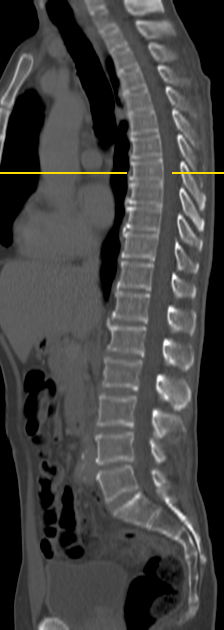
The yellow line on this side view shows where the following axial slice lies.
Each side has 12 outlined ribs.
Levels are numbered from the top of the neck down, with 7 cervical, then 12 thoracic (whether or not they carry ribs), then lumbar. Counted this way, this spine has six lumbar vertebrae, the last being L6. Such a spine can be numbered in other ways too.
The slice is at T8.
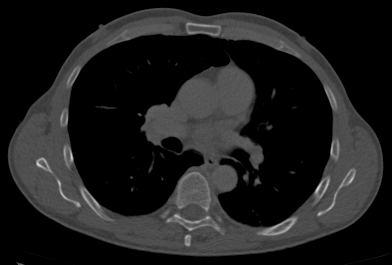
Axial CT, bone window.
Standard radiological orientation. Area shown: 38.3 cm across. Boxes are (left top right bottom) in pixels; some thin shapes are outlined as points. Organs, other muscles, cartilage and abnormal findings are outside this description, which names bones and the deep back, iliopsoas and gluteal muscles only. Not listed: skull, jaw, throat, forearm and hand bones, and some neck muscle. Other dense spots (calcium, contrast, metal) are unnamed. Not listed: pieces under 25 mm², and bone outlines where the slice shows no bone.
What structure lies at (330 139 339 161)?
Left rib 6.
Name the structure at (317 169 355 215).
Left scapula.
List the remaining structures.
Right rib 8: (81 187 112 220)
Right rib 5: (67 67 80 88)
Left rib 7: (313 176 329 205)
Left rib 5: (324 87 335 109)
Right rib 7: (64 145 72 169)
Left paraspinal muscles: (196 229 237 246)
T8: (176 172 211 211) and outline 173,215 189,221 198,221 209,216 225,231 221,234 209,225 187,229 178,221 166,221
Right rib 4: (109 32 129 44)
Left rib 4: (276 41 299 57)
Part of T7: (184 235 191 246)
Right paraspinal muscles: (144 224 183 243)
Sternum: (185 23 221 35)
Right rib 6: (61 110 68 126)
Left rib 8: (256 218 295 235)
Right scapula: (36 158 80 206)